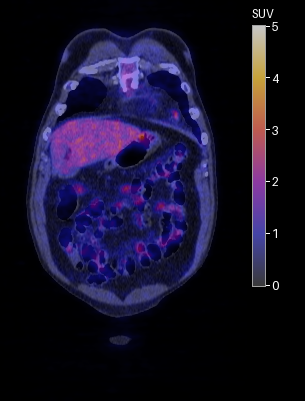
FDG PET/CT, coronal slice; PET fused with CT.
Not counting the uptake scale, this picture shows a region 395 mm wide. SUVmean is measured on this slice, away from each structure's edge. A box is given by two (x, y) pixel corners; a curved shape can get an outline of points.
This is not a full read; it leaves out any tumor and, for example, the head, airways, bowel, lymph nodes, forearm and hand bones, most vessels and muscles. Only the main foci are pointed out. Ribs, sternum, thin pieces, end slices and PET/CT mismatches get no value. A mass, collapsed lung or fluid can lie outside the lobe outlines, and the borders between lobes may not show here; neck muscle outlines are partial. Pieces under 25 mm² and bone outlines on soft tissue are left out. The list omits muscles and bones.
The plane lies in the front part of the trunk.
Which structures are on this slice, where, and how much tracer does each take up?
Gallbladder (57, 161)-(77, 177): mean SUV 1.5, below the liver. The liver is at (50, 116)-(140, 173), mean SUV 1.9. The middle lobe of the right lung is at (62, 79)-(105, 115), mean SUV 0.3, well below the liver. The upper lobe of the left lung is at outline (161, 69) (166, 69) (174, 75) (178, 75) (178, 80) (181, 81) (181, 89) (186, 92) (186, 98) (189, 99) (189, 113) (196, 120) (196, 125) (199, 126) (199, 138) (194, 134) (190, 120) (187, 119) (182, 107) (179, 106) (179, 99) (172, 95) (166, 85) (149, 80) (149, 73) (160, 71), mean SUV 0.5, well below the liver. Upper lobe of the right lung at (83, 79)-(89, 80). Stomach with its contents (103, 129)-(160, 168): mean SUV 0.9, below the liver.